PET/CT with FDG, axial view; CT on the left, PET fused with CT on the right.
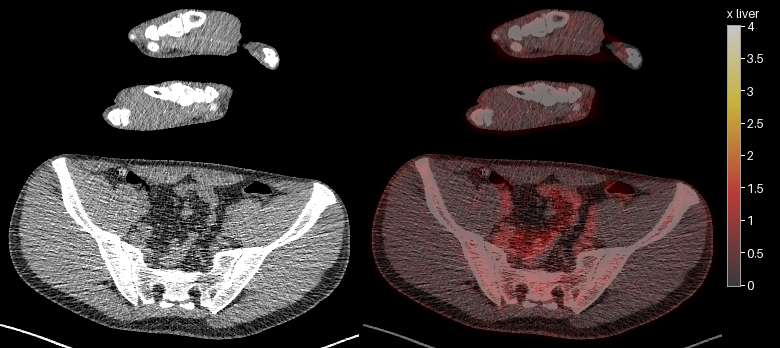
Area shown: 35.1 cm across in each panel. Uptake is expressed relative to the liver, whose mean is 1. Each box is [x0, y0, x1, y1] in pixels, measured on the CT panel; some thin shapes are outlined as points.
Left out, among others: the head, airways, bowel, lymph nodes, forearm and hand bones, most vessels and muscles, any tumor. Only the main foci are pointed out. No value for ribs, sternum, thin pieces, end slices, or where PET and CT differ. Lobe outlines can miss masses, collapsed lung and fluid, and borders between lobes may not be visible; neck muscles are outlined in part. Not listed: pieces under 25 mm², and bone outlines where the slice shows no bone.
Pelvis.
Left iliac artery at [226, 206, 231, 216]. Right iliac artery: [138, 192, 145, 201]. Left iliac vein at [223, 219, 232, 236]. Right iliac vein: [139, 202, 146, 215]. Left deep back muscles: [193, 311, 200, 315]. Right deep back muscles: [144, 303, 166, 315]. Left gluteus maximus, outline 310,276 317,279 313,287 293,301 243,321 221,321 227,310 252,294, mean uptake 0.2 times the liver's. Right gluteus maximus outline 29,253 60,260 85,273 122,297 132,315 125,318 110,315 53,284 33,267: mean uptake 0.2 times the liver's. The left gluteus medius is at [252, 217, 340, 285], mean uptake 0.2 times the liver's. The right gluteus medius is at [21, 191, 105, 273], mean uptake 0.2 times the liver's. Left gluteus minimus: [292, 223, 322, 245]. The right gluteus minimus is at outline 49,172 57,182 61,202 89,241 64,227 50,213 44,198 44,177, mean uptake 0.2 times the liver's. Left iliopsoas, [227, 189, 311, 245], mean uptake 0.2 times the liver's. Right iliopsoas [73, 171, 142, 232]: mean uptake 0.2 times the liver's. The left ilium is at outline 315,183 327,187 333,193 334,202 324,207 300,236 269,252 238,294 213,313 210,309 213,298 232,271 240,251 262,246 287,230 310,204, mean uptake 0.5 times the liver's. The right ilium is at outline 60,157 65,160 81,204 103,228 118,236 131,267 133,300 119,291 96,240 69,213 53,166, mean uptake 0.5 times the liver's. The sacrum is at [123, 243, 239, 309], mean uptake 0.6 times the liver's.